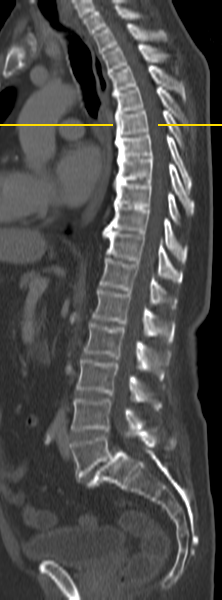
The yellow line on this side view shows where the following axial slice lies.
The line runs through the body of T6.
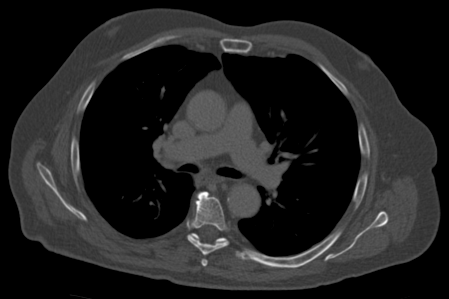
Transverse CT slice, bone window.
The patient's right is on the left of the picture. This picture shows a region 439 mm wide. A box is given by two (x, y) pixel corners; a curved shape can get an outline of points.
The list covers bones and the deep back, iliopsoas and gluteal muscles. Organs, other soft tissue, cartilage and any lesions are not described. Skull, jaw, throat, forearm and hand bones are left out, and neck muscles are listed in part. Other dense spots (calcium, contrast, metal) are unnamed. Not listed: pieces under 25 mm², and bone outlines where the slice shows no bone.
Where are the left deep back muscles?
At (211, 252)-(249, 272).
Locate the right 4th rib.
At (122, 39)-(159, 58).
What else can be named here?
Left 5th rib: (359, 124)-(369, 157)
Right deep back muscles: (160, 243)-(198, 265)
Right 6th rib: (71, 138)-(78, 189)
Right scapula: outline (38, 163) (48, 169) (64, 200) (81, 212) (86, 219) (78, 217) (63, 204) (42, 178) (37, 167)
Left 7th rib: outline (336, 232) (340, 234) (335, 240) (303, 265) (271, 266) (244, 258) (245, 248) (273, 258) (290, 258) (313, 249)
Part of T5: (202, 258)-(207, 265)
Left 6th rib: (353, 175)-(366, 209)
Sternum: (220, 38)-(251, 52)
Right 5th rib: (77, 82)-(95, 112)
Left scapula: outline (381, 211) (385, 212) (388, 217) (385, 224) (368, 229) (350, 248) (334, 257) (325, 259) (328, 254) (345, 249)
T6 vertebra: (193, 195)-(226, 229) and (188, 235)-(227, 254)
Left 4th rib: (320, 66)-(347, 95)